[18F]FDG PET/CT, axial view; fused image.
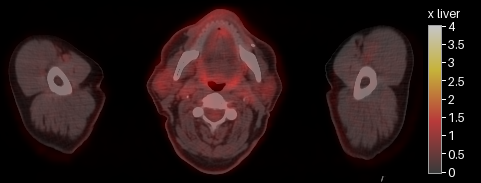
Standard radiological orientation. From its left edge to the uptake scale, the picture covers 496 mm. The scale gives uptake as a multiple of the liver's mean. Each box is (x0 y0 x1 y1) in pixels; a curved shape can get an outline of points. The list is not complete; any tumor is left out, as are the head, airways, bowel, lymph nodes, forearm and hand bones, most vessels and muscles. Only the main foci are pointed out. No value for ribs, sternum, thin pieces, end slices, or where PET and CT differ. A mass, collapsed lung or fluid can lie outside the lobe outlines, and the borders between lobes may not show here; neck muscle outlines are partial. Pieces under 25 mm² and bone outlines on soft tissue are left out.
Level of the upper cervical spine.
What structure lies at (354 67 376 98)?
Left humerus, mean uptake 0.3 times the liver's.
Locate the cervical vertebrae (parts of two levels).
At (205 93 222 106) and (203 99 211 106) and outline 222,101 227,102 226,107 229,110 233,109 236,115 233,119 226,118 214,131 211,131 203,116 213,123 220,120 224,116 225,110 213,107 220,105 and (193 107 202 116).
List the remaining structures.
Right humerus: (48 67 70 94); mean uptake 0.3 times the liver's
Focal uptake at the level of the upper neck, left of the midline, in front of the spine, at (230 80 236 84): peak uptake 1.5 times the liver's mean.